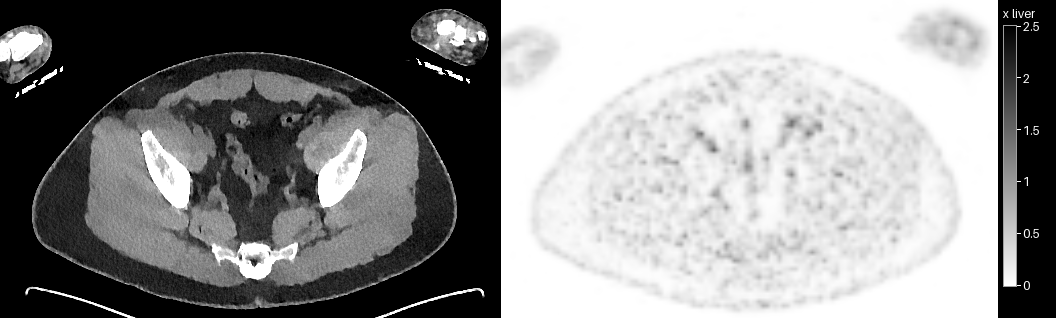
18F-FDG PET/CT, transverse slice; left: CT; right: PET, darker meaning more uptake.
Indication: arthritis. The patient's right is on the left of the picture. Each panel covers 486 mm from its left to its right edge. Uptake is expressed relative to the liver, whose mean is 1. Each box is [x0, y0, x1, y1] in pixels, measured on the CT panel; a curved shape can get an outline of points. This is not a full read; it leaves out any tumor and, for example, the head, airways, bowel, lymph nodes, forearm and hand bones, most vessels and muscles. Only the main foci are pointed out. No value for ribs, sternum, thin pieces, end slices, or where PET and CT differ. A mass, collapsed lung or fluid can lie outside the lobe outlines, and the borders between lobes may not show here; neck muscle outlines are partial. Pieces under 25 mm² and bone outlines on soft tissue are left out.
Pelvic level.
Anatomy and uptake:
Left external iliac artery: [312, 116, 322, 127]
Right external iliac artery: [194, 125, 202, 135]
Left external iliac vein: [297, 125, 314, 147]
Right iliac vein: [200, 134, 216, 155]
Left gluteus maximus: [291, 200, 413, 281]; mean uptake 0.2 times the liver's
Right gluteus maximus: [92, 208, 216, 281]; mean uptake 0.2 times the liver's
Left gluteus medius: [334, 126, 414, 225]; mean uptake 0.3 times the liver's
Right gluteus medius: [92, 132, 143, 215]; mean uptake 0.2 times the liver's
Left gluteus minimus: [354, 131, 382, 196]; mean uptake 0.2 times the liver's
Right gluteus minimus: outline 127,131 136,136 140,165 156,186 162,201 141,191 127,176 120,144 123,132; mean uptake 0.3 times the liver's
Left iliopsoas: [304, 108, 368, 165]; mean uptake 0.2 times the liver's
Right iliopsoas: [140, 112, 202, 165]; mean uptake 0.2 times the liver's
Left ilium: [318, 130, 366, 207]; mean uptake 0.3 times the liver's
Right ilium: [141, 130, 189, 209]; mean uptake 0.3 times the liver's
Sacrum: [212, 244, 297, 279]; mean uptake 0.3 times the liver's